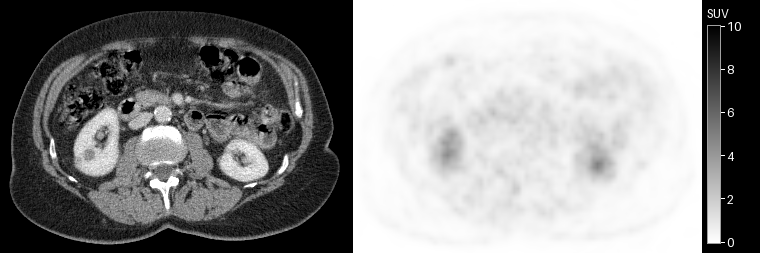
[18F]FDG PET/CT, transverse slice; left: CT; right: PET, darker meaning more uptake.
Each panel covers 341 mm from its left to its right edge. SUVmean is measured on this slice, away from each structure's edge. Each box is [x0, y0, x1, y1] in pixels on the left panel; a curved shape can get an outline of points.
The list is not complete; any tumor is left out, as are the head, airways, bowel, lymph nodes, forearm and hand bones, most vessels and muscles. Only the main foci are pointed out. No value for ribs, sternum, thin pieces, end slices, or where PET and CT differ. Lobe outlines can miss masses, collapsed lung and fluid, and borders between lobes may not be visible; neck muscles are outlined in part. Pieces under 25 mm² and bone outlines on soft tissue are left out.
Abdomen.
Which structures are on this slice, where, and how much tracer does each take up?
| Structure | Location | Uptake |
|---|---|---|
| left kidney | [219, 139, 267, 181] | mean SUV 2.4 |
| right kidney | [74, 110, 118, 175] | mean SUV 2.1 |
| pancreas | [137, 90, 169, 104] | - |
| aorta | [154, 105, 170, 122] | mean SUV 1.6 |
| IVC | [130, 113, 152, 129] | - |
| left paraspinal muscles | [173, 180, 235, 219] | mean SUV 0.8 |
| right paraspinal muscles | [94, 188, 161, 221] | mean SUV 0.9 |
| left psoas muscle | [185, 133, 212, 170] | mean SUV 0.8 |
| right psoas muscle | [116, 139, 135, 179] | mean SUV 0.9 |
| vertebrae (parts of two levels) | [142, 127, 181, 142] and [145, 171, 150, 178] and outline 170,177 175,177 178,182 167,191 169,207 166,209 162,191 158,187 151,186 150,182 154,179 167,182 | - |
| right rib | [49, 139, 55, 156] | - |
| left ribs | [296, 106, 301, 115] and [279, 156, 287, 172] and [245, 183, 255, 186] | - |
Increased uptake in or close to the left kidney lies at [240, 160, 249, 169]; SUV up to 4.9 here. Increased uptake in or close to the right kidney lies at [91, 150, 97, 157]; SUV up to 4.5 here.